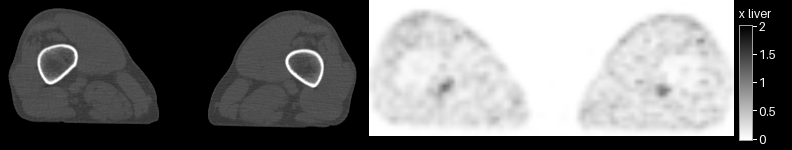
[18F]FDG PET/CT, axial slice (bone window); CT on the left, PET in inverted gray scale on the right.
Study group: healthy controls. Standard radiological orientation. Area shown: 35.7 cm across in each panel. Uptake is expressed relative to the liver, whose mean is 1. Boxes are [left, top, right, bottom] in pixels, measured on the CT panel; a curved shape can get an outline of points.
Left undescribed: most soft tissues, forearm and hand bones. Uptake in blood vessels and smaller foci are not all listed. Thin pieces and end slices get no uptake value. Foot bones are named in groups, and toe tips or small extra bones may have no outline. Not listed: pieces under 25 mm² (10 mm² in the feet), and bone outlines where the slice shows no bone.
The slice passes through the thighs.
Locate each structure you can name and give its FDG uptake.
[{"structure": "left femur", "location": "[285, 48, 324, 87]", "uptake": "mean uptake 0.1 times the liver's"}, {"structure": "right femur", "location": "[37, 43, 78, 84]", "uptake": "mean uptake 0.1 times the liver's"}]